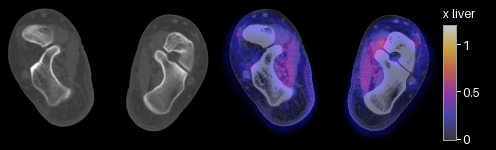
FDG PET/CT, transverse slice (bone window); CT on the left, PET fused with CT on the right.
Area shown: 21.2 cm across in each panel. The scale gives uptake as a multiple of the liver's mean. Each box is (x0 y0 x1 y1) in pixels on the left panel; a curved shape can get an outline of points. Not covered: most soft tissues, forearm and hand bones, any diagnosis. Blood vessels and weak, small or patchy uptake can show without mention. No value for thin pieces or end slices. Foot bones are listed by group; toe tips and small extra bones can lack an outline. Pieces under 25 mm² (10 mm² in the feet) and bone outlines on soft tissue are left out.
Ankle or foot level.
[{"structure": "left tarsal bones", "location": "(143 32 193 113)", "uptake": "mean uptake 0.1 times the liver's"}, {"structure": "right tarsal bones", "location": "(22 24 71 105)", "uptake": "mean uptake 0.1 times the liver's"}]